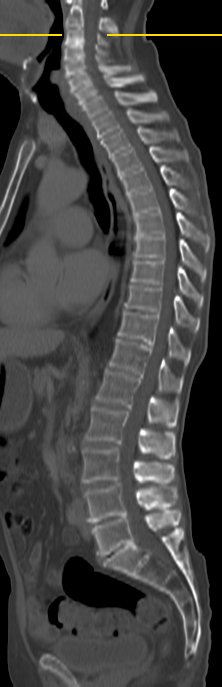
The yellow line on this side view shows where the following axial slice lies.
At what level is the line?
The line runs through the body of C3.
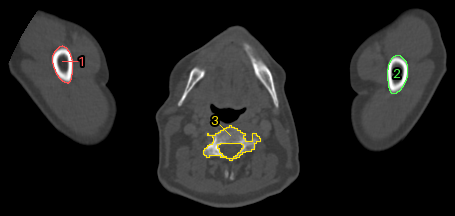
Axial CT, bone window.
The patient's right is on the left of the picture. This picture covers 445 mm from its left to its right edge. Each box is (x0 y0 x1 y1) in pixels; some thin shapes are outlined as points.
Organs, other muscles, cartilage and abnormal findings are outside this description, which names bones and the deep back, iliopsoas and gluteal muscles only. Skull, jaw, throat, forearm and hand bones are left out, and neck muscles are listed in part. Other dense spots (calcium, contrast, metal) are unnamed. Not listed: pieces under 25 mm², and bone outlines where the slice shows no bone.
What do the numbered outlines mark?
1: right humerus
2: left humerus
3: C3 vertebra